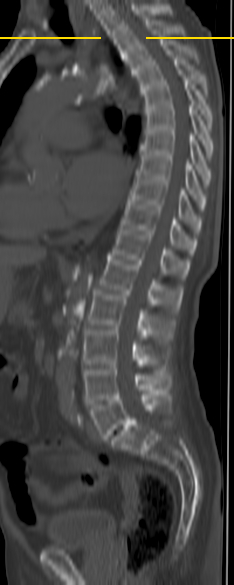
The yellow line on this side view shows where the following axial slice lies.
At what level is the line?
Level: T3.
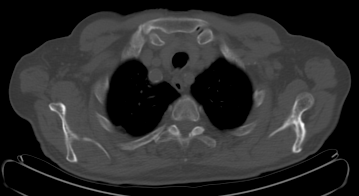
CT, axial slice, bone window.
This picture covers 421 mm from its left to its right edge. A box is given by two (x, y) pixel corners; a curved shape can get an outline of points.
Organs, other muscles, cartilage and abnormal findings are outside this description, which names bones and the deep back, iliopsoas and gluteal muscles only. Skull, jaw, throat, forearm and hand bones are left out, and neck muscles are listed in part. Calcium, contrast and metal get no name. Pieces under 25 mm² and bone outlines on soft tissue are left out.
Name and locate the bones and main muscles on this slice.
[{"structure": "T3 vertebra", "location": "(172, 100)-(199, 120) and (189, 130)-(202, 135)"}, {"structure": "part of T4", "location": "(155, 125)-(178, 143) and (200, 136)-(215, 146) and (191, 126)-(201, 133)"}, {"structure": "left 1st rib", "location": "(222, 46)-(243, 67)"}, {"structure": "left 2nd rib", "location": "(253, 91)-(263, 106)"}, {"structure": "left 3rd rib", "location": "(233, 124)-(253, 135) and (199, 107)-(205, 115)"}, {"structure": "right 1st rib", "location": "(123, 43)-(139, 60)"}, {"structure": "right 2nd rib", "location": "(94, 77)-(107, 102)"}, {"structure": "right 3rd rib", "location": "(98, 115)-(111, 131)"}, {"structure": "right 4th rib", "location": "outline (163, 127) (161, 132) (153, 139) (133, 148) (125, 146)"}, {"structure": "sternum", "location": "(151, 17)-(204, 33)"}, {"structure": "left clavicle", "location": "(197, 28)-(217, 44)"}, {"structure": "right clavicle", "location": "(147, 32)-(163, 45)"}, {"structure": "left scapula", "location": "outline (304, 92) (312, 95) (313, 103) (301, 115) (307, 133) (302, 148) (294, 152) (292, 147) (296, 134) (291, 127) (273, 133) (282, 124) (296, 96)"}, {"structure": "right scapula", "location": "outline (59, 101) (65, 105) (67, 118) (73, 128) (81, 135) (95, 139) (102, 148) (89, 140) (74, 139) (71, 146) (76, 160) (69, 161) (66, 158) (60, 117) (49, 108) (51, 103)"}, {"structure": "left deep back muscles", "location": "(190, 141)-(214, 159)"}, {"structure": "right deep back muscles", "location": "(151, 141)-(179, 160)"}]